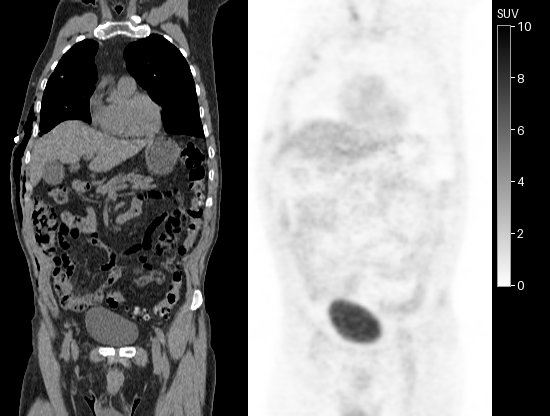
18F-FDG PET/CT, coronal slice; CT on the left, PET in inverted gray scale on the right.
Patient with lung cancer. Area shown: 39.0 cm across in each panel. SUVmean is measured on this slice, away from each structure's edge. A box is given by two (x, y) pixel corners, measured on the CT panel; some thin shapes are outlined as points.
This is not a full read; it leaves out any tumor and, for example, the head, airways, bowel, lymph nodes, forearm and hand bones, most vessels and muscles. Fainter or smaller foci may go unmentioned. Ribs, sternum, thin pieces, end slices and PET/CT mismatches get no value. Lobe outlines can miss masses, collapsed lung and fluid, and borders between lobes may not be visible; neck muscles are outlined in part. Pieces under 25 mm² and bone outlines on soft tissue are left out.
The plane lies in the middle of the trunk.
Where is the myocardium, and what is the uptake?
At (121, 94)-(162, 136); SUVmean about 1.2, below the liver.
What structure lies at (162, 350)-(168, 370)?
Left femoral artery.
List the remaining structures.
Portal and splenic vein: (109, 184)-(126, 194) and (86, 154)-(92, 158)
Right external iliac or femoral artery: (62, 332)-(71, 359)
Stomach: (144, 137)-(179, 175); SUVmean about 0.7, well below the liver
Right atrium: (89, 88)-(104, 128); SUVmean about 1.2, below the liver
Liver: (29, 120)-(150, 185); SUVmean about 2.0
Left ilium: (191, 289)-(201, 308); SUVmean about 1.3
Right ribs: (76, 36)-(83, 42) and (62, 47)-(69, 53) and (51, 62)-(57, 68) and (41, 79)-(45, 89) and (36, 101)-(40, 111) and (34, 126)-(36, 136) and (25, 152)-(28, 162)
Right femoral vein: (71, 341)-(77, 357)
Pancreas: (95, 172)-(155, 194); SUVmean about 1.5, below the liver
Left lower lobe: (185, 131)-(203, 138)
Left iliopsoas: (167, 298)-(190, 357); SUVmean about 0.9
Left pubic bone near the pubic tubercle: (119, 347)-(134, 357); SUVmean about 1.4
Right middle lobe: (40, 82)-(94, 134); SUVmean about 0.4, well below the liver
Gallbladder: (42, 159)-(63, 185); SUVmean about 1.1, below the liver
Left upper lobe: (124, 36)-(202, 134); SUVmean about 0.4, well below the liver
Left ventricle: (128, 99)-(157, 132); SUVmean about 1.5, below the liver
Right ventricle: (103, 101)-(126, 136); SUVmean about 1.7, similar to the liver
Left external iliac or femoral artery: (155, 328)-(164, 346)
Sternum: (102, 21)-(135, 38)
Junction of the right ventricular outflow tract and the main pulmonary artery: (117, 75)-(135, 96); SUVmean about 1.7, similar to the liver
Urinary bladder: (87, 313)-(137, 344); peak SUV 7.7 in this picture
Right upper lobe: (46, 39)-(97, 85); SUVmean about 0.5, well below the liver
Right pubic bone near the pubic tubercle: (98, 347)-(113, 355)
Left ribs: (147, 28)-(149, 35) and (165, 36)-(171, 42) and (179, 49)-(186, 57) and (190, 66)-(194, 76) and (195, 84)-(198, 95) and (199, 107)-(202, 117) and (203, 126)-(206, 136) and (209, 146)-(213, 156) and (209, 169)-(212, 179) and (205, 197)-(210, 205)
Left clavicle: (131, 15)-(139, 23)
Left external iliac or femoral vein: (152, 337)-(160, 364); SUVmean about 1.3, below the liver
Increased uptake in or close to the urinary bladder lies at (81, 300)-(131, 342); peak SUV 7.7 in this picture.
Focal uptake in the lower neck or upper chest, right of the midline, next to the sternum, at (105, 15)-(108, 18): peak SUV 3.1 in this picture.